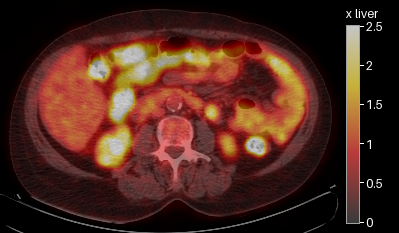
PET/CT with FDG, axial view; PET fused with CT.
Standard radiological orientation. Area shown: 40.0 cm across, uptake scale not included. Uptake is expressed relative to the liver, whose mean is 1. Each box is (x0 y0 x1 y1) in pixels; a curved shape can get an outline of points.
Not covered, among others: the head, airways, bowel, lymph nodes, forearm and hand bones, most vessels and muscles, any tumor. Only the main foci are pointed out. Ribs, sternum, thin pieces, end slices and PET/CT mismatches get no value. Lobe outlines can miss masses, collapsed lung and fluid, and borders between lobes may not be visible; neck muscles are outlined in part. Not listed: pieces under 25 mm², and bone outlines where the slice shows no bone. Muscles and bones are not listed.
Abdomen.
Structures:
- Left kidney: (219 133 235 151)
- Right kidney: (95 125 129 164); mean uptake 2.4 times the liver's
- Liver: (39 46 106 150); mean uptake on this slice 1.1 times the whole liver's mean
- Aorta: (165 97 181 110)
- Inferior vena cava: (151 107 164 116)
On PET there is increased uptake at (102 133 128 163), in or next to the right kidney (peak above 2.5 times the liver's mean, the top of the scale).
Further areas of uptake in the abdomen or pelvis: (114 46 195 80), (111 88 133 121), (89 60 107 78), (246 137 263 154), (271 59 286 72) and (198 55 207 61); highest among them: peak above 2.5 times the liver's mean, the top of the scale.